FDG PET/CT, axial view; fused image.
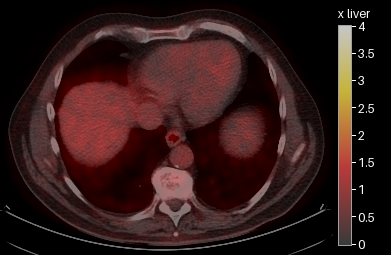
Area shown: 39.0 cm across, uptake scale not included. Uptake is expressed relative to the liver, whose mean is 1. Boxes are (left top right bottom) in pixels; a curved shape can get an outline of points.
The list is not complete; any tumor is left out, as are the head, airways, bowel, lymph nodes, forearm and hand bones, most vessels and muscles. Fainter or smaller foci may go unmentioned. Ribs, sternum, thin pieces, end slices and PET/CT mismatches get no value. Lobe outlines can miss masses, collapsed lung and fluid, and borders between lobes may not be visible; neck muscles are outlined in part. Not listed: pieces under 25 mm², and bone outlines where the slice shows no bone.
Lower chest and upper abdomen.
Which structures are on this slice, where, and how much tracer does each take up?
The liver is at (58 82 138 163), here 0.9 times the whole liver's mean. Lower lobe of the left lung, (187 94 280 208), about 0.4 x liver. Lower lobe of the right lung, (60 126 168 212), about 0.4 x liver. Middle lobe of the right lung, (57 41 123 98), about 0.3 x liver. The upper lobe of the left lung is at (237 53 275 99), about 0.2 x liver. Spleen: (222 114 260 154). Heart muscle, outline 218,41 229,43 237,51 241,61 240,77 224,106 211,118 194,123 181,111 177,96 194,58 211,43, about 0.4 x liver. Right atrium: (140 81 169 112). Left ventricle (189 48 233 111): about 0.7 x liver. The right ventricle is at (145 42 210 98), about 0.6 x liver. Aorta (169 145 193 167): about 0.8 x liver. IVC, (136 103 162 129), about 0.7 x liver. The left paraspinal muscles are at (180 215 221 232), about 0.3 x liver. The right paraspinal muscles are at (133 215 171 232), about 0.3 x liver. Left scapula at (293 145 303 160). The sternum is at (143 29 182 41). The vertebrae (parts of two levels) are at (155 168 190 199) and (160 202 168 208) and (182 204 188 207) and (160 207 189 224). Right ribs at (55 68 62 87) and (47 103 53 120) and (51 138 58 153) and (65 178 86 203) and (132 197 158 219). The left ribs are at (237 32 246 43) and (268 61 275 84) and (279 98 285 118) and (278 135 284 154) and (234 181 270 213).